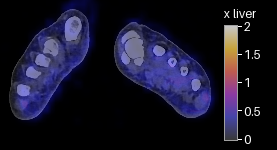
18F-FDG PET/CT, axial view; fused image.
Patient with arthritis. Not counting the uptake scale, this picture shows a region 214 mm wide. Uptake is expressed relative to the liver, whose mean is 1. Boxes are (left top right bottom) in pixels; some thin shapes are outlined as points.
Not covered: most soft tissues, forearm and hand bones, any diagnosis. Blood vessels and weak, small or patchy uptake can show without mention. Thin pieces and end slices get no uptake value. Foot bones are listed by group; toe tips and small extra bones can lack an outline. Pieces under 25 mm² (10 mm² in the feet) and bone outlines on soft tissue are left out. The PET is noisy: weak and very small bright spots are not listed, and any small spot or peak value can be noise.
Ankle or foot level.
Anatomy and uptake:
- Left metatarsal bones: (121 35 143 63) and (152 44 165 56) and (192 78 200 89) and (167 57 176 66) and (180 66 188 76); mean uptake 0.1 times the liver's
- Right metatarsal bones: (26 38 57 77) and (17 84 28 95) and (65 34 76 40); mean uptake 0.2 times the liver's
- Left toe bones: (123 30 137 37)
- Right toe bones: (65 15 80 37); mean uptake 0.2 times the liver's